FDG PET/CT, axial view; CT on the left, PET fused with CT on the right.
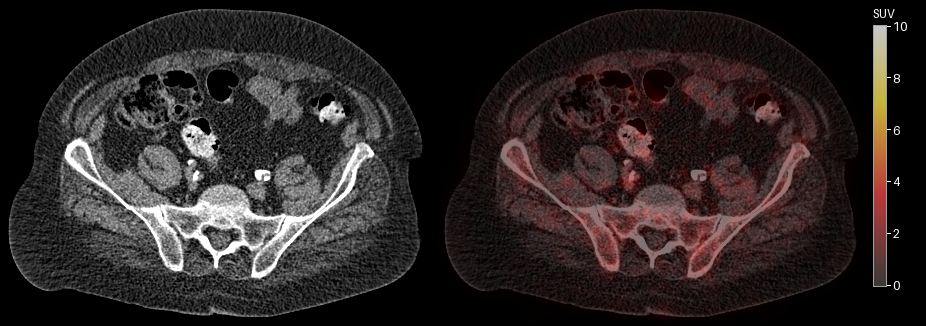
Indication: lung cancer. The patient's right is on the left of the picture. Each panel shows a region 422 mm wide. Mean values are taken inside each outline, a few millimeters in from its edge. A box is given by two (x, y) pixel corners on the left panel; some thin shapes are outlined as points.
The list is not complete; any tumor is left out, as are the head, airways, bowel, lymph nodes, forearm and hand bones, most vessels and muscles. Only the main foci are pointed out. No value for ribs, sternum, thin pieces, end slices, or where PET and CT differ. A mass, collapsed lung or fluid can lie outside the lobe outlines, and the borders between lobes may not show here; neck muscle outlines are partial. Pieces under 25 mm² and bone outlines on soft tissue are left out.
Pelvic level.
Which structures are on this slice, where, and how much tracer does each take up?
Left iliac artery: (256, 170)-(270, 180). The right iliac artery is at (188, 160)-(195, 168). The left iliac vein is at (248, 183)-(267, 199), mean SUV 1.2. The right iliac vein is at (183, 167)-(193, 180). The left paraspinal muscles are at (222, 255)-(247, 279), mean SUV 0.6. Right paraspinal muscles (187, 249)-(209, 274): mean SUV 0.5. Left gluteus maximus, (276, 238)-(369, 280), mean SUV 0.4. Right gluteus maximus (83, 232)-(156, 271): mean SUV 0.4. The left gluteus medius is at outline (373, 169) (381, 170) (386, 180) (383, 217) (378, 223) (325, 240) (307, 250) (290, 250) (305, 232) (355, 201), mean SUV 0.6. Right gluteus medius outline (65, 172) (81, 178) (100, 197) (141, 223) (150, 232) (152, 240) (136, 243) (99, 223) (66, 213) (59, 202) (60, 177): mean SUV 0.7. The left gluteus minimus is at (330, 181)-(361, 213). The left iliopsoas muscle is at (274, 149)-(352, 213), mean SUV 0.9. The right iliopsoas muscle is at (96, 147)-(179, 203), mean SUV 0.7. Left iliac bone, outline (357, 143) (366, 143) (373, 154) (359, 164) (349, 193) (305, 226) (282, 251) (269, 273) (261, 277) (251, 276) (254, 257) (280, 231) (285, 220) (283, 217) (309, 214) (333, 193) (350, 165), mean SUV 1.4. Right iliac bone outline (80, 137) (89, 144) (102, 179) (122, 197) (139, 206) (161, 204) (162, 219) (172, 227) (181, 244) (181, 270) (174, 271) (165, 265) (156, 238) (141, 217) (68, 163) (66, 146): mean SUV 1.4. Sacrum, (162, 198)-(282, 266), mean SUV 1.3.